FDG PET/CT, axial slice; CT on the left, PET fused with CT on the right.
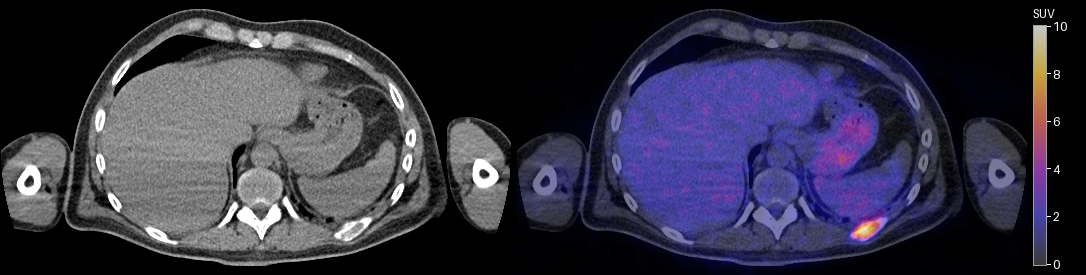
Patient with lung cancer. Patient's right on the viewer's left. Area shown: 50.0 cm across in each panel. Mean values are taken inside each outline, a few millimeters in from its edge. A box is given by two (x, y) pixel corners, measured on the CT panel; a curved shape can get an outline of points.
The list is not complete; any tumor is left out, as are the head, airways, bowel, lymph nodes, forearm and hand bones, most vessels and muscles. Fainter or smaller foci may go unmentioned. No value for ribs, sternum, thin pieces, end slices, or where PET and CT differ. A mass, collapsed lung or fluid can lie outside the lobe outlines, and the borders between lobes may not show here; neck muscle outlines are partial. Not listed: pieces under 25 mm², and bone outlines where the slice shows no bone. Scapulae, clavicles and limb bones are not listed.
Level of the lung bases and upper abdomen.
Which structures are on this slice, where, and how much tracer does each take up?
Liver, (101, 57)-(305, 230), SUVmean 2.1. The right lower lobe is at (234, 147)-(242, 163). Right middle lobe outline (175, 36) (200, 37) (210, 43) (192, 47) (170, 60) (146, 67) (117, 87) (135, 62): SUVmean 0.5. The spleen is at (297, 139)-(396, 215), SUVmean 2.1. Stomach (281, 87)-(362, 175): SUVmean 2.8; within 1 cm of its outline or inside it: peak SUV 5.2 in this picture. Right ventricle: (306, 68)-(320, 78). Aorta (251, 144)-(276, 167): SUVmean 1.4. Inferior vena cava at (229, 131)-(242, 144). Left deep back muscles, (268, 224)-(322, 249), SUVmean 0.8. The right deep back muscles are at (208, 224)-(256, 247), SUVmean 0.8. Vertebrae (parts of two levels) at (266, 204)-(279, 217) and (238, 207)-(256, 218) and outline (237, 214) (260, 222) (267, 221) (275, 214) (279, 214) (279, 218) (268, 225) (262, 238) (260, 238) (255, 228) (240, 220). Right ribs: (112, 61)-(130, 83) and (97, 110)-(103, 130) and (97, 153)-(103, 172) and (107, 193)-(120, 210) and (218, 203)-(237, 226) and (144, 227)-(176, 243). Left ribs: (389, 84)-(402, 107) and (406, 128)-(414, 144) and (403, 154)-(411, 170) and (392, 184)-(404, 203) and (283, 199)-(297, 217) and (335, 218)-(371, 240).
There is a focus of increased uptake at the edge of a left rib (peak SUV 9.4 in this picture), at (336, 218)-(364, 238).